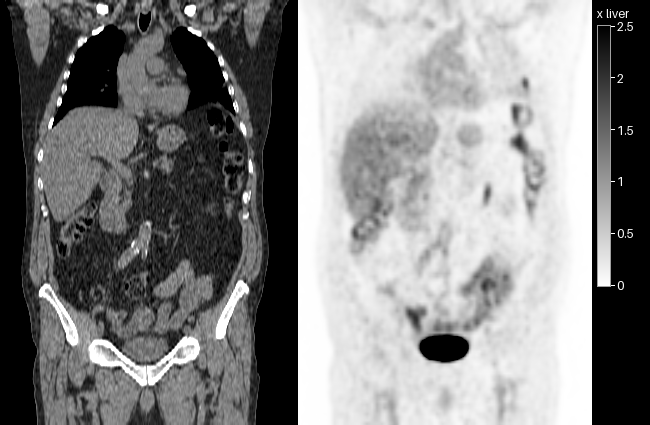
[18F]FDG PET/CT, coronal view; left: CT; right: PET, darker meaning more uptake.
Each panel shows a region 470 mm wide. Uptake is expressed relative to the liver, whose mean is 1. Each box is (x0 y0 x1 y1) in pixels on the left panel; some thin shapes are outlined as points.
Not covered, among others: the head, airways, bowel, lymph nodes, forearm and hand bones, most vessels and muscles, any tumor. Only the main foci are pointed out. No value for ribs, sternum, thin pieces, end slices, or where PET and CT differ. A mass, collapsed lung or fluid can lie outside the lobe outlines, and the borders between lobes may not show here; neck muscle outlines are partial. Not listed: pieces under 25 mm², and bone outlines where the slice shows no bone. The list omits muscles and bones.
The plane lies in the middle of the trunk.
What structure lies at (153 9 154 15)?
Left thyroid lobe.
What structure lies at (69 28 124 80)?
Right upper lobe, mean uptake 0.2 times the liver's.
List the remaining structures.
Liver: (42 106 137 221); here 1.0 times the whole liver's mean
Aorta: (127 34 163 93) and (137 222 150 246); mean uptake 0.8 times the liver's
Myocardium: (159 81 188 115); mean uptake 0.5 times the liver's
Right iliac artery: (93 306 101 311)
Right thyroid lobe: (135 3 138 11)
Pulmonary artery: (146 59 162 74); mean uptake 0.8 times the liver's
Left ventricle: (157 87 180 111); mean uptake 0.8 times the liver's
Left external iliac or femoral vein: (184 325 191 336)
Left atrium: (151 87 162 105)
Inferior vena cava: (121 106 142 124); mean uptake 0.6 times the liver's
Right external iliac vein: (97 322 104 333)
Left upper lobe: (170 28 222 105) and (227 97 232 108) and (221 97 223 102); mean uptake 0.3 times the liver's
Portal and splenic vein: outline 99,150 103,150 104,153 111,153 120,162 123,162 123,165 130,169 131,177 129,180 126,177 121,177 120,172 116,171 111,162 104,155 99,155 and (91 150 96 155) and (152 159 157 165); mean uptake 0.7 times the liver's
Right common iliac artery: (118 244 141 268); mean uptake 0.9 times the liver's
Left common iliac artery: (141 244 147 255)
Right atrium: (118 81 145 108); mean uptake 0.7 times the liver's
Right middle lobe: (67 78 115 102); mean uptake 0.3 times the liver's
Urinary bladder: (122 337 166 361); peak over 2.5 x liver, where the scale ends
Right lower lobe: outline 65,94 70,94 71,97 91,97 92,100 102,100 102,102 78,102 77,105 70,105 69,108 65,109 58,121 53,124 and (105 100 115 105)
Stomach: (157 125 185 152); mean uptake 0.7 times the liver's
Left external iliac artery: (188 316 193 321)
Pancreas: (159 156 173 174) and (118 191 131 211) and (128 181 132 186)